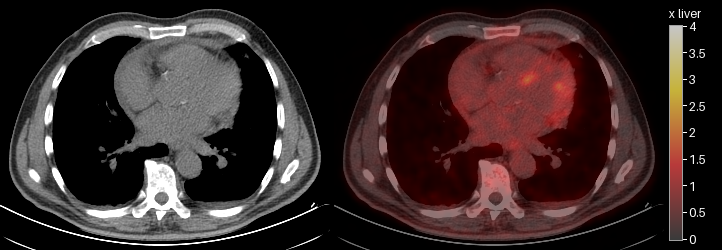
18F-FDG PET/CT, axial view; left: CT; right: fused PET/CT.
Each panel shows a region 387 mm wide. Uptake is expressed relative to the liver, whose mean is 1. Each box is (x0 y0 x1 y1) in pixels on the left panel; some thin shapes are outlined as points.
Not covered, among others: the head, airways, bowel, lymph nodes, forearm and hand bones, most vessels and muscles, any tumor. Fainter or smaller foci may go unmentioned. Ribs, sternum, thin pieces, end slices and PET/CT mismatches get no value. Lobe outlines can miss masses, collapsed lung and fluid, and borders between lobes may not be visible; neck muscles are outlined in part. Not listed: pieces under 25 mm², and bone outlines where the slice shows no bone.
Thoracic level.
[{"structure": "left lower lobe", "location": "(185 136 273 200)", "uptake": "mean uptake 0.4 times the liver's"}, {"structure": "right lower lobe", "location": "(54 127 167 204)", "uptake": "mean uptake 0.4 times the liver's"}, {"structure": "right middle lobe", "location": "(54 36 138 143)", "uptake": "mean uptake 0.3 times the liver's"}, {"structure": "left upper lobe", "location": "(212 44 277 146)", "uptake": "mean uptake 0.3 times the liver's"}, {"structure": "right upper lobe", "location": "(87 44 100 51)"}, {"structure": "myocardium", "location": "outline 213,60 231,64 240,80 234,111 228,119 217,123 208,120 227,100 227,76 216,70 196,90 183,85 203,65", "uptake": "mean uptake 1.3 times the liver's"}, {"structure": "left atrium", "location": "(142 107 206 142)", "uptake": "mean uptake 0.8 times the liver's"}, {"structure": "right atrium", "location": "(114 57 152 110)", "uptake": "mean uptake 0.8 times the liver's"}, {"structure": "left ventricle", "location": "(180 71 228 119)", "uptake": "mean uptake 0.8 times the liver's"}, {"structure": "right ventricle", "location": "(155 44 212 81)", "uptake": "mean uptake 0.7 times the liver's"}, {"structure": "aorta", "location": "(175 150 201 179) and (160 88 170 101)", "uptake": "mean uptake 0.7 times the liver's"}, {"structure": "left deep back muscles", "location": "(164 213 205 229)", "uptake": "mean uptake 0.3 times the liver's"}, {"structure": "right deep back muscles", "location": "(121 212 154 227)", "uptake": "mean uptake 0.4 times the liver's"}, {"structure": "left scapula", "location": "(280 160 298 182)"}, {"structure": "right scapula", "location": "(29 169 39 182)"}, {"structure": "sternum", "location": "(148 26 186 38)"}, {"structure": "vertebrae (parts of two levels)", "location": "(132 165 189 217) and (156 211 164 218)", "uptake": "mean uptake 0.9 times the liver's"}, {"structure": "right ribs", "location": "(86 37 97 46) and (52 67 64 88) and (45 106 51 124) and (46 138 52 155) and (53 169 64 192) and (141 192 144 197) and (88 207 128 217)"}, {"structure": "left ribs", "location": "(266 62 277 86) and (277 106 283 128) and (273 141 280 158) and (259 170 272 193) and (209 207 240 216)"}]